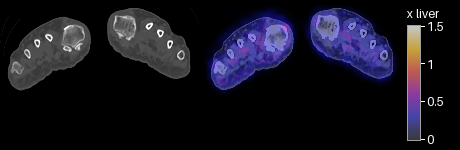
18F-FDG PET/CT, axial view (bone window); left: CT; right: fused PET/CT.
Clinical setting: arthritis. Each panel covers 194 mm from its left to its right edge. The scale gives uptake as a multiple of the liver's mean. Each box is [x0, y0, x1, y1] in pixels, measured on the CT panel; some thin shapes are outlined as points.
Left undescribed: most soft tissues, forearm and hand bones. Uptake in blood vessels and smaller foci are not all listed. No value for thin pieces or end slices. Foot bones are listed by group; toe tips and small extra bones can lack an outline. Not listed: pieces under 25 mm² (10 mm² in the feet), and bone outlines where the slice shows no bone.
The slice passes through the ankles or feet.
[{"structure": "left metatarsals", "location": "[113, 14, 137, 40] and [178, 50, 184, 59] and [156, 29, 164, 37] and [145, 23, 152, 29] and [167, 40, 172, 48]", "uptake": "about 0.1 x liver"}, {"structure": "right metatarsals", "location": "[61, 24, 84, 51] and [12, 63, 21, 74] and [24, 49, 31, 59] and [46, 33, 52, 42] and [33, 38, 40, 46]", "uptake": "about 0.2 x liver"}]